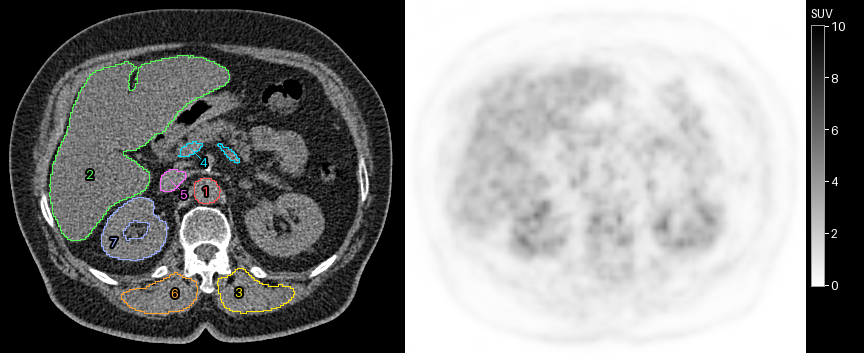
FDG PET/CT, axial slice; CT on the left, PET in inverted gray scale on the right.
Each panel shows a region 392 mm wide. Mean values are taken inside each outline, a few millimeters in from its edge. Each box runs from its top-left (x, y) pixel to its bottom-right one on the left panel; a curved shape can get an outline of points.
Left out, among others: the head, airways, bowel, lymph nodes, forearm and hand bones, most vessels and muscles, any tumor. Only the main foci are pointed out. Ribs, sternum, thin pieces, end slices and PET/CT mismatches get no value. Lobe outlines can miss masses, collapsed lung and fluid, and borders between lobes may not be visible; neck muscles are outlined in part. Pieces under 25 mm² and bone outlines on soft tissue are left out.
Abdominal level.
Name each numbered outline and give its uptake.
1: aorta, SUVmean 1.5, below the liver
2: liver, SUVmean 2.3
3: left deep back muscles, SUVmean 0.9
4: portal and splenic vein
5: inferior vena cava, SUVmean 2.5, similar to the liver
6: right deep back muscles, SUVmean 0.9
7: right kidney, SUVmean 3.1, above the liver
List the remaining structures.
Left adrenal gland: (238, 180) to (251, 188)
Left kidney: (244, 194) to (323, 256); SUVmean 2.7, above the liver
Pancreas: (177, 120) to (248, 160) and (255, 172) to (279, 185); SUVmean 1.7, below the liver
Stomach: (166, 92) to (240, 134); SUVmean 1.0, below the liver
Vertebrae (parts of two levels): (180, 206) to (229, 276) and (194, 260) to (222, 291); SUVmean 2.6
Right ribs: (42, 193) to (51, 222) and (91, 267) to (115, 284) and (152, 268) to (166, 276)
Left ribs: (359, 158) to (366, 198) and (310, 251) to (337, 276) and (252, 269) to (266, 275)
Increased uptake in or close to the left kidney lies at (252, 219) to (261, 230); peak SUV 4.8 in this picture. Increased uptake in or close to the right kidney lies at (113, 236) to (124, 246) and (128, 202) to (142, 219); brightest of these: peak SUV 5.4 in this picture.